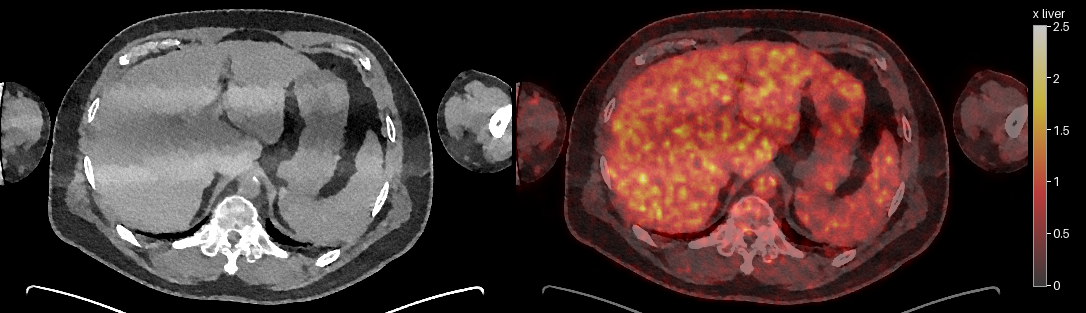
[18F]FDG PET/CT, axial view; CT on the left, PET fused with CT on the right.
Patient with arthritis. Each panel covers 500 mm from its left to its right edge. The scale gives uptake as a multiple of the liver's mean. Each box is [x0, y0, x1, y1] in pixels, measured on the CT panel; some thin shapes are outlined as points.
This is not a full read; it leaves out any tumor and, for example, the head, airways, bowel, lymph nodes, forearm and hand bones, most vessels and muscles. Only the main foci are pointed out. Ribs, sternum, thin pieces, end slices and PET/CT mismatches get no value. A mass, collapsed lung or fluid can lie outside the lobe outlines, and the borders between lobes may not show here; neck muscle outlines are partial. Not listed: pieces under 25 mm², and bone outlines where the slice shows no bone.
Lower chest and upper abdomen.
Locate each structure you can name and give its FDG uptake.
Anatomy and uptake:
- Liver: [90, 39, 315, 232]; here 1.0 times the whole liver's mean
- Lower lobe of the left lung: [265, 220, 295, 244]
- Lower lobe of the right lung: [163, 226, 197, 238]
- Spleen: [279, 130, 383, 245]; about 0.8 x liver
- Stomach with its contents: [279, 65, 349, 201]; about 0.8 x liver
- Aorta: [236, 171, 260, 196]; about 1.1 x liver
- IVC: [213, 154, 232, 173]; about 1.0 x liver
- Portal or splenic vein: [212, 107, 218, 113]
- Left paraspinal muscles: [238, 258, 302, 285]; about 0.3 x liver
- Right paraspinal muscles: [155, 249, 225, 277]; about 0.3 x liver
- Left humerus: [490, 104, 511, 138]; about 0.1 x liver
- Vertebrae (parts of two levels): [201, 196, 263, 261] and [224, 249, 235, 272]; about 0.7 x liver
- Right ribs: [89, 98, 97, 122] and [84, 157, 94, 188] and [115, 224, 139, 245] and outline 208,225 210,226 210,234 202,243 177,248 170,246 172,242 199,234
- Left ribs: [386, 117, 394, 140] and [372, 183, 387, 216] and [257, 231, 289, 257] and [316, 249, 339, 265]